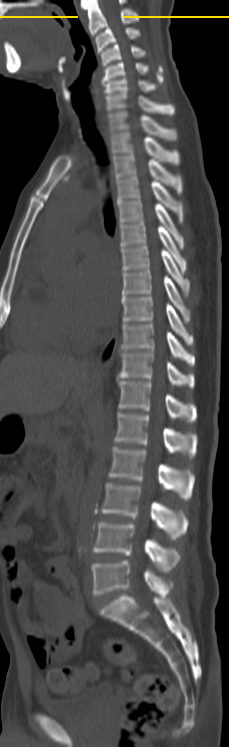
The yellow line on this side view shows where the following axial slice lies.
Level: C2.
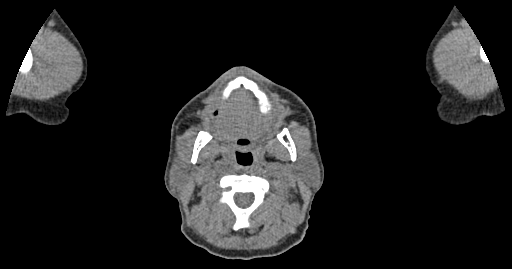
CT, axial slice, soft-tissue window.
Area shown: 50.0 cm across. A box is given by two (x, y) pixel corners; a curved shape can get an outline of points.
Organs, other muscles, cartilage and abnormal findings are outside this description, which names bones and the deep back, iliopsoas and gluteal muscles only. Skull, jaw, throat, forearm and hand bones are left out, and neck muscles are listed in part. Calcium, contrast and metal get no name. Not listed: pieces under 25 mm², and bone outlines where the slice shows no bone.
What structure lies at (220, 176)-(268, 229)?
C2 vertebra.
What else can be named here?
Right humerus: (20, 56)-(32, 75)